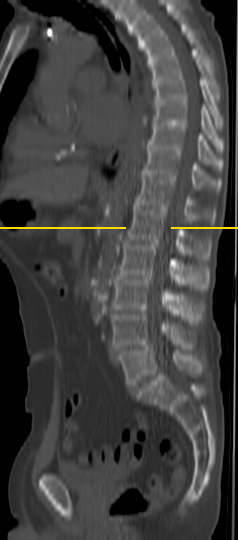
The yellow line on this side view shows where the following axial slice lies.
Level: L1.
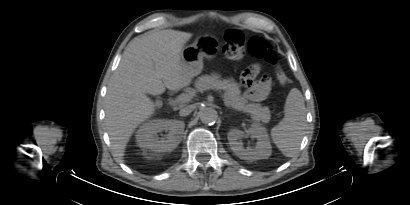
Axial CT, soft-tissue window.
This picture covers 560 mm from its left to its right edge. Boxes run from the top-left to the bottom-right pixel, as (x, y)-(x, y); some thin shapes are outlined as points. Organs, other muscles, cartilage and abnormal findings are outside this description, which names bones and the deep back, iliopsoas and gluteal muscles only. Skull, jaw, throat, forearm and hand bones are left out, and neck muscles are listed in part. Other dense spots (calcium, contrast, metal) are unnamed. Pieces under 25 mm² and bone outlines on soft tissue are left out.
Structures:
L1 vertebra: (178, 129)-(227, 175)
Left 7th rib: (288, 54)-(295, 69)
Left 8th rib: (306, 90)-(309, 98)
Left 9th rib: (307, 113)-(311, 121)
Left 10th rib: (301, 137)-(307, 148)
Left 11th rib: (277, 163)-(289, 171)
Left 12th rib: (239, 170)-(252, 175)
Right 7th rib: (112, 56)-(119, 69)
Right 8th rib: (101, 87)-(105, 95)
Right 9th rib: (100, 110)-(103, 119)
Right 10th rib: (104, 133)-(108, 144)
Right 11th rib: (120, 164)-(131, 173)
Right 12th rib: (154, 174)-(168, 179)
Left humerus: (364, 137)-(386, 162)
Right humerus: (30, 145)-(41, 166)
Left deep back muscles: (211, 168)-(259, 189)
Right deep back muscles: (160, 173)-(201, 189)